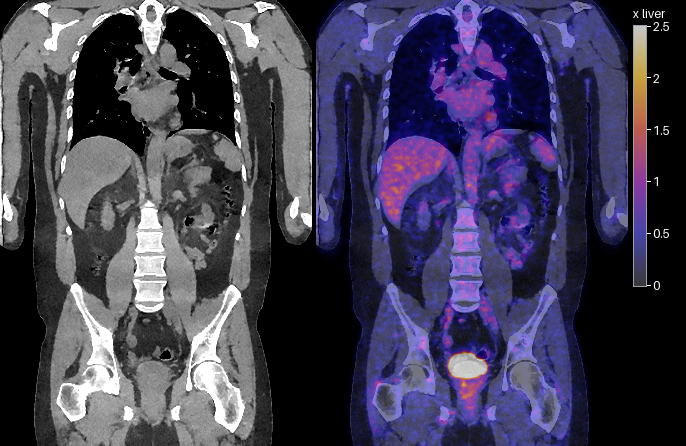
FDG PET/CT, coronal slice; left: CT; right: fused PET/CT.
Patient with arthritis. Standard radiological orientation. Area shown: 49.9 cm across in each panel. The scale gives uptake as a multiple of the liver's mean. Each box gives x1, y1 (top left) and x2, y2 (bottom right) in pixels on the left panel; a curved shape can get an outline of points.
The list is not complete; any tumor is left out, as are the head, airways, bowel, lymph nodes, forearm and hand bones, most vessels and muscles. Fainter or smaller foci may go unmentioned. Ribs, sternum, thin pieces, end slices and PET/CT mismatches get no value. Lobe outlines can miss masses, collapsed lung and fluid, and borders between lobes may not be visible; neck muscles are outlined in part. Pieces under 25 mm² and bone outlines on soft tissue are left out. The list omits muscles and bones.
The plane lies in the middle of the trunk.
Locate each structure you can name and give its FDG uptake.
Left adrenal gland at x1=166 y1=161 x2=171 y2=175. Right adrenal gland at x1=128 y1=161 x2=134 y2=176. Urinary bladder x1=136 y1=361 x2=167 y2=374: peak over 2.5 x liver, where the scale ends. Left kidney: x1=189 y1=185 x2=195 y2=195. Right kidney: x1=101 y1=200 x2=113 y2=229. Liver x1=62 y1=135 x2=132 y2=228: mean uptake on this slice 1.0 times the whole liver's mean. Left lower lobe x1=177 y1=86 x2=235 y2=141 and x1=169 y1=131 x2=172 y2=134: mean uptake 0.2 times the liver's. Right lower lobe, x1=70 y1=96 x2=144 y2=154, mean uptake 0.3 times the liver's. Right middle lobe x1=73 y1=82 x2=118 y2=104: mean uptake 0.2 times the liver's. The left upper lobe is at x1=163 y1=7 x2=231 y2=93, mean uptake 0.3 times the liver's. The right upper lobe is at x1=74 y1=12 x2=140 y2=89, mean uptake 0.3 times the liver's. Pancreas, x1=185 y1=165 x2=211 y2=183, mean uptake 0.5 times the liver's. The spleen is at x1=214 y1=139 x2=239 y2=170 and x1=186 y1=129 x2=207 y2=133 and x1=212 y1=134 x2=217 y2=139, mean uptake 0.8 times the liver's. The stomach is at x1=166 y1=135 x2=193 y2=159, mean uptake 0.8 times the liver's. Myocardium: x1=172 y1=119 x2=177 y2=124. The left atrium is at x1=133 y1=87 x2=165 y2=118, mean uptake 0.9 times the liver's. Aorta, x1=146 y1=130 x2=165 y2=204 and x1=160 y1=42 x2=176 y2=66, mean uptake 0.8 times the liver's. The left iliac vein is at x1=163 y1=296 x2=181 y2=333, mean uptake 0.8 times the liver's. The right iliac vein is at x1=129 y1=306 x2=135 y2=315. The portal and splenic vein is at x1=188 y1=159 x2=197 y2=165. Pulmonary artery x1=116 y1=75 x2=137 y2=86 and x1=171 y1=61 x2=189 y2=74: mean uptake 0.9 times the liver's.
Increased uptake in or close to the urinary bladder lies at x1=132 y1=352 x2=170 y2=378; peak over 2.5 x liver, where the scale ends. The bladder's area of uptake on PET is larger than its outline on the CT.